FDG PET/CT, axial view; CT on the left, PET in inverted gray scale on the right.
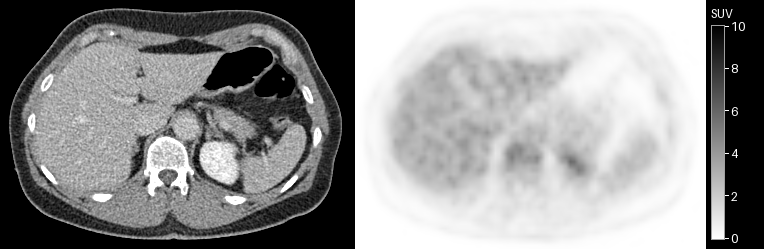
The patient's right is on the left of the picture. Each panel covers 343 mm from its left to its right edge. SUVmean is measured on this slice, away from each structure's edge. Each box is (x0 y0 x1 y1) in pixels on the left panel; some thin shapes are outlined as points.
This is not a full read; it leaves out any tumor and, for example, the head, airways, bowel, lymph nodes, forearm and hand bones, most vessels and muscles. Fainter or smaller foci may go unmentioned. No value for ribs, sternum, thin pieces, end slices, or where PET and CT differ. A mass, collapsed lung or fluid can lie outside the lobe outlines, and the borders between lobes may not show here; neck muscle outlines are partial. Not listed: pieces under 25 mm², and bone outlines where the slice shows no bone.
The slice passes through the abdomen.
| Structure | Location | Uptake |
|---|---|---|
| left adrenal gland | (205 127 215 138) | - |
| right adrenal gland | (131 137 139 155) | - |
| left kidney | (199 141 238 184) | SUVmean about 3.6 |
| liver | (36 42 221 189) | SUVmean about 2.9 |
| pancreas | (214 107 255 138) | SUVmean about 1.7 |
| spleen | (242 124 306 192) | SUVmean about 2.1 |
| stomach | (202 45 273 95) | SUVmean about 0.4 |
| aorta | (173 114 198 140) | SUVmean about 2.4 |
| inferior vena cava | (134 114 165 135) | SUVmean about 2.6 |
| portal and splenic vein | (113 96 135 104) and (217 121 230 130) and (265 137 272 146) | - |
| left deep back muscles | (174 188 236 224) | SUVmean about 0.9 |
| right deep back muscles | (96 188 164 223) | SUVmean about 0.9 |
| vertebra | (146 137 187 195) | SUVmean about 3.8 |
| right ribs | (42 74 52 89) and (28 114 35 129) and (42 165 55 183) and (93 194 109 200) | - |
| left ribs | (302 87 312 101) and (314 128 319 144) and (282 176 296 190) and (226 196 244 203) | - |
On PET there is increased uptake at (209 155 228 173), in or next to the left kidney (peak SUV 5.8 in this picture).